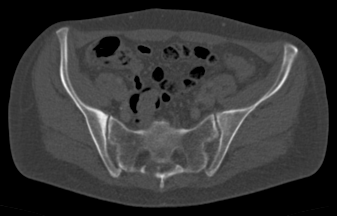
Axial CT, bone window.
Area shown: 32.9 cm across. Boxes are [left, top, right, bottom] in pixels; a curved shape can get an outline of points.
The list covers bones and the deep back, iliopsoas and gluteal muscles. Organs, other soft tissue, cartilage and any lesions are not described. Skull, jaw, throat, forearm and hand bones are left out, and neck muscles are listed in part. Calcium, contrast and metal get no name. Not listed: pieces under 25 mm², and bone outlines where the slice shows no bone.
Pelvic level.
Anatomy:
- Left ilium: outline 284,43 297,48 286,79 275,93 246,115 220,165 212,175 207,175 205,171 213,162 219,142 217,112 243,108 261,98 279,78
- Right ilium: outline 60,28 67,28 67,70 73,88 80,99 107,115 107,155 113,167 118,169 116,176 108,171 91,138 84,114 60,79 60,43 56,34
- Sacrum: [108, 115, 218, 187]
- Left deep back muscles: [170, 176, 195, 188]
- Right deep back muscles: [125, 172, 156, 188]
- Left gluteus maximus: outline 284,134 289,135 289,145 277,158 251,165 229,178 216,179 237,152 263,145
- Right gluteus maximus: outline 42,129 49,129 92,152 106,171 107,178 99,178 76,162 54,155 42,141
- Left gluteus medius: outline 296,71 303,72 304,87 293,118 278,130 247,144 234,145 237,132 251,115 283,92
- Right gluteus medius: [33, 59, 90, 142]
- Right gluteus minimus: [48, 43, 66, 96]
- Left iliopsoas: [210, 60, 281, 107]
- Right iliopsoas: [68, 57, 118, 107]